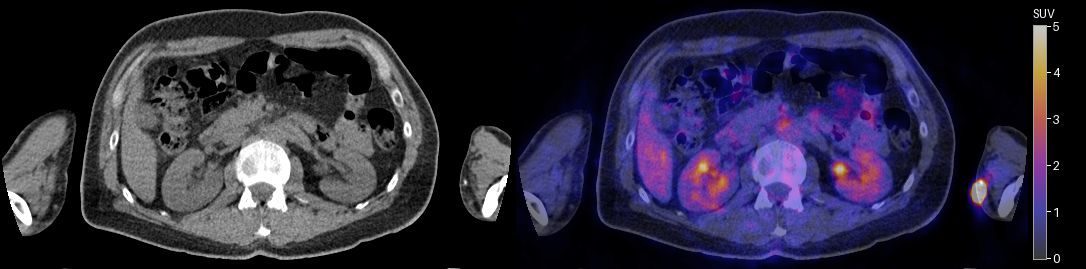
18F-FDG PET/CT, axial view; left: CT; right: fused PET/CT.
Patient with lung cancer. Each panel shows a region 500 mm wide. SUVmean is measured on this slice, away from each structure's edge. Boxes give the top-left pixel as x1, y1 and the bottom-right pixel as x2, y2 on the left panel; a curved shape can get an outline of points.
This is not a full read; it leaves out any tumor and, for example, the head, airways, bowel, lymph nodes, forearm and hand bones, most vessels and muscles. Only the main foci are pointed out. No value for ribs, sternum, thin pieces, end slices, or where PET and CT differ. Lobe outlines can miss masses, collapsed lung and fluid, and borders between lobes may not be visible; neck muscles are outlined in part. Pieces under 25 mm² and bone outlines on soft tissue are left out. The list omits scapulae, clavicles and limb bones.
The slice passes through the abdomen.
The gallbladder is at x1=124 y1=101 x2=157 y2=128, SUVmean 1.0. Left kidney, x1=320 y1=149 x2=376 y2=200, SUVmean 2.1. The right kidney is at x1=161 y1=149 x2=222 y2=210, SUVmean 2.2. The liver is at x1=121 y1=120 x2=156 y2=202 and x1=127 y1=80 x2=142 y2=102, SUVmean 1.9. The pancreas is at x1=217 y1=101 x2=259 y2=130, SUVmean 1.1. Aorta x1=263 y1=123 x2=283 y2=140: SUVmean 1.6. Inferior vena cava at x1=223 y1=128 x2=245 y2=144. Left deep back muscles x1=271 y1=203 x2=340 y2=242: SUVmean 0.7. The right deep back muscles are at x1=184 y1=208 x2=256 y2=242, SUVmean 0.7. Left psoas: x1=292 y1=157 x2=302 y2=188. The right psoas is at x1=224 y1=166 x2=234 y2=191. The vertebrae (parts of two levels) are at x1=237 y1=140 x2=290 y2=211 and x1=246 y1=198 x2=254 y2=207 and x1=268 y1=198 x2=279 y2=208 and x1=260 y1=228 x2=268 y2=234. The right ribs are at x1=111 y1=131 x2=117 y2=148 and x1=123 y1=188 x2=131 y2=200. Left ribs at x1=392 y1=91 x2=402 y2=104 and x1=405 y1=121 x2=410 y2=134 and x1=388 y1=174 x2=397 y2=190 and x1=357 y1=201 x2=368 y2=207.
On PET there is increased uptake at x1=319 y1=165 x2=328 y2=173, in or next to the left kidney (peak above SUV 5, the top of the scale). Increased uptake in or close to the right kidney lies at x1=184 y1=163 x2=190 y2=170; peak SUV 4.8 in this picture.
Focal uptake at the level of the abdomen, 20 cm left of the midline, at x1=455 y1=180 x2=470 y2=203: peak above SUV 5, the top of the scale.